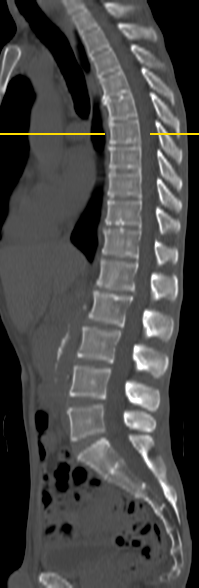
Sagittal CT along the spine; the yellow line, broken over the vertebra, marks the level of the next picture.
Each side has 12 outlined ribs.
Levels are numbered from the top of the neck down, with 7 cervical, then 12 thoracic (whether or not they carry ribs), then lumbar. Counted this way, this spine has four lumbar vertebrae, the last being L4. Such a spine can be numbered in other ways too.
The line crosses the T7 vertebral body.
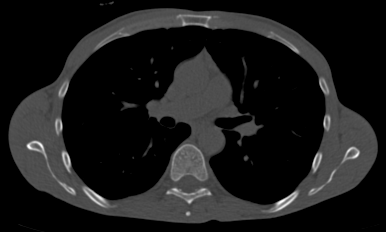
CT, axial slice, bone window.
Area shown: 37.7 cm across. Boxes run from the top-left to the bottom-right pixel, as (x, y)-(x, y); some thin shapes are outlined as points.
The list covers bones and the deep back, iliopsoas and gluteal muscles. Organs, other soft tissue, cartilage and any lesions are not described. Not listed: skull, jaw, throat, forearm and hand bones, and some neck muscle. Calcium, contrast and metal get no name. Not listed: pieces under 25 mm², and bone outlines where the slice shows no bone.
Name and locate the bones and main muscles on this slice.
| Structure | Location |
|---|---|
| T7 vertebra | (170, 144)-(207, 181) and (165, 187)-(210, 203) |
| left 3rd rib | (267, 31)-(298, 53) |
| left 4th rib | (319, 77)-(327, 95) |
| left 5th rib | (324, 116)-(329, 130) |
| left 6th rib | (312, 153)-(321, 172) |
| left 7th rib | (262, 191)-(297, 212) |
| right 3rd rib | (93, 28)-(129, 50) |
| right 4th rib | (59, 82)-(67, 98) |
| right 5th rib | (56, 119)-(61, 135) |
| right 6th rib | (62, 151)-(70, 173) |
| right 7th rib | (84, 187)-(115, 207) |
| sternum | (177, 14)-(211, 26) |
| left scapula | outline (352, 146) (358, 149) (358, 156) (344, 161) (329, 182) (309, 195) (308, 193) (312, 188) (319, 187) (326, 182) (342, 160) (347, 149) |
| right scapula | outline (32, 140) (37, 140) (43, 145) (50, 169) (60, 181) (71, 187) (75, 194) (68, 192) (54, 178) (40, 152) (27, 147) (27, 143) |
| left deep back muscles | (195, 199)-(235, 216) |
| right deep back muscles | (144, 197)-(183, 216) |